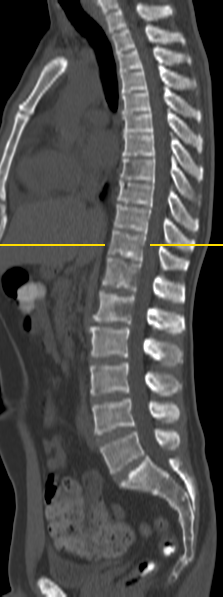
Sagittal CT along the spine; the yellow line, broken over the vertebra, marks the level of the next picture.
The line runs through the body of T11.
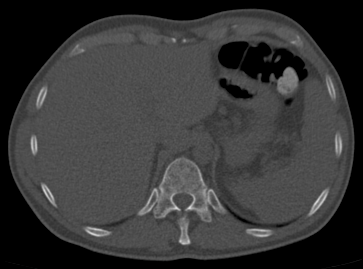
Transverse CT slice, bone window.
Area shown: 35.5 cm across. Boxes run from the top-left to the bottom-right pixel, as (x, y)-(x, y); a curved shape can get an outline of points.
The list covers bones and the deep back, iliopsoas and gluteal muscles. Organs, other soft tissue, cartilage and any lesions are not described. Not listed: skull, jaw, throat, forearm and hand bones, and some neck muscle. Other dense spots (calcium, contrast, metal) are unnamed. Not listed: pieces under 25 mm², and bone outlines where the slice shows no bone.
Structures:
Part of T10: (180, 219)-(190, 244)
T11 vertebra: (154, 157)-(211, 221)
Left 6th rib: (292, 37)-(300, 44)
Left 7th rib: (326, 75)-(334, 97)
Left 8th rib: (335, 132)-(340, 154)
Left 9th rib: (309, 188)-(328, 214)
Left 10th rib: (247, 229)-(273, 236)
Left 11th rib: (207, 189)-(225, 213)
Right 6th rib: (72, 45)-(83, 53)
Right 7th rib: (37, 86)-(46, 107)
Right 8th rib: (30, 134)-(36, 154)
Right 9th rib: (41, 182)-(56, 205)
Right 10th rib: (83, 226)-(110, 236)
Right 11th rib: (137, 189)-(159, 215)
Left deep back muscles: (191, 219)-(245, 245)
Right deep back muscles: (120, 219)-(177, 244)